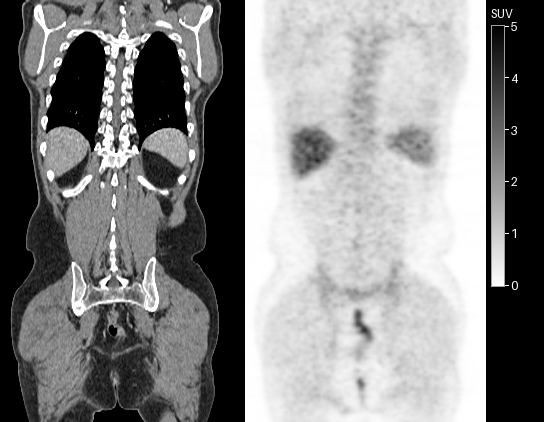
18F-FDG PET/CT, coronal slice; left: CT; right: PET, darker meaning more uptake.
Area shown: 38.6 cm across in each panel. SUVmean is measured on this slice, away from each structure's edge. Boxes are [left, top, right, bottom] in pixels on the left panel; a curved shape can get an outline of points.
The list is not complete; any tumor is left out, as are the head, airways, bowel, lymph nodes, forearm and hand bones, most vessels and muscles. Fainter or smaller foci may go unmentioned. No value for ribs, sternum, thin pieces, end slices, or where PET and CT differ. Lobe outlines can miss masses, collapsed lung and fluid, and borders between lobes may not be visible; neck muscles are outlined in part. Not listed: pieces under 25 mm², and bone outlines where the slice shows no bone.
The plane lies in the back part of the trunk.
[{"structure": "liver", "location": "[47, 128, 87, 175]", "uptake": "SUVmean 3.1"}, {"structure": "left lower lobe", "location": "[133, 41, 186, 147]", "uptake": "SUVmean 0.7"}, {"structure": "right lower lobe", "location": "[47, 58, 104, 149]", "uptake": "SUVmean 0.8"}, {"structure": "left upper lobe", "location": "[148, 32, 177, 55]"}, {"structure": "right upper lobe", "location": "[62, 32, 103, 67]", "uptake": "SUVmean 0.7"}, {"structure": "spleen", "location": "[143, 129, 187, 168]", "uptake": "SUVmean 2.2"}, {"structure": "left deep back muscles", "location": "[115, 173, 154, 277] and [127, 0, 144, 35]", "uptake": "SUVmean 0.9"}, {"structure": "right deep back muscles", "location": "[68, 173, 109, 280] and [103, 8, 120, 35]", "uptake": "SUVmean 0.8"}, {"structure": "left gluteus maximus", "location": "[153, 281, 206, 415]", "uptake": "SUVmean 0.8"}, {"structure": "right gluteus maximus", "location": "[23, 281, 85, 413]", "uptake": "SUVmean 0.8"}, {"structure": "left gluteus medius", "location": "[156, 263, 170, 303]", "uptake": "SUVmean 0.9"}, {"structure": "right gluteus medius", "location": "[62, 270, 71, 293]", "uptake": "SUVmean 1.1"}, {"structure": "left ilium", "location": "[143, 257, 158, 310]", "uptake": "SUVmean 1.5"}, {"structure": "right ilium", "location": "[71, 263, 85, 314]", "uptake": "SUVmean 1.4"}, {"structure": "sacrum", "location": "[82, 274, 145, 308]", "uptake": "SUVmean 1.4"}, {"structure": "left scapula", "location": "outline 206,6 211,8 211,12 197,32 200,58 200,74 198,74 195,34 179,21 189,26 195,26", "uptake": "SUVmean 0.8"}, {"structure": "right scapula", "location": "outline 36,6 40,6 46,28 56,28 64,23 62,27 49,32 44,45 42,65 39,70 38,66 45,34 43,28 35,20 34,9", "uptake": "SUVmean 0.9"}, {"structure": "vertebrae (parts of 17 levels)", "location": "[120, 6, 125, 14] and [122, 19, 125, 25] and [118, 30, 128, 38] and [105, 34, 139, 48] and [112, 49, 117, 57] and [124, 49, 130, 59] and [109, 66, 114, 78] and [123, 68, 127, 78] and [108, 81, 114, 93] and [121, 83, 125, 93] and [107, 96, 111, 106] and [121, 98, 123, 106] and [106, 111, 111, 121] and [121, 111, 125, 121] and [103, 126, 112, 145] and [119, 126, 128, 145] and [98, 144, 132, 168] and [99, 163, 104, 173] and [110, 174, 117, 185] and [100, 182, 103, 188] and [112, 195, 114, 207] and [110, 218, 114, 230] and [110, 234, 116, 248] and [110, 251, 114, 260] and [110, 261, 116, 271]", "uptake": "SUVmean 1.5"}, {"structure": "right ribs", "location": "[68, 30, 83, 37] and [93, 30, 104, 38] and [60, 43, 67, 52] and [104, 45, 109, 53] and [53, 58, 61, 67] and [106, 60, 111, 70] and [49, 75, 55, 85] and [104, 77, 108, 87] and [103, 90, 106, 102] and [46, 96, 50, 106] and [100, 107, 105, 117] and [41, 116, 47, 128] and [98, 124, 103, 132] and [40, 143, 45, 155] and [95, 143, 100, 151] and [47, 171, 52, 181] and outline 85,176 90,176 90,179 83,186 80,192 71,194 70,196 65,196 63,194 63,191 69,191 70,189 76,188"}, {"structure": "left ribs", "location": "[156, 21, 170, 27] and [140, 34, 148, 42] and [170, 34, 180, 42] and [132, 49, 137, 57] and [178, 49, 184, 59] and [128, 62, 133, 74] and [181, 66, 187, 76] and [127, 77, 131, 89] and [184, 83, 188, 93] and [126, 94, 131, 104] and [185, 101, 189, 115] and [126, 107, 132, 117] and [188, 124, 192, 132] and [129, 124, 134, 132] and [132, 146, 137, 153] and [190, 150, 193, 162] and [178, 176, 185, 183] and [138, 176, 154, 190] and [160, 191, 167, 194]"}]